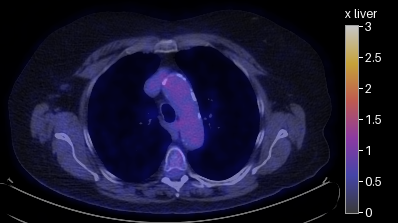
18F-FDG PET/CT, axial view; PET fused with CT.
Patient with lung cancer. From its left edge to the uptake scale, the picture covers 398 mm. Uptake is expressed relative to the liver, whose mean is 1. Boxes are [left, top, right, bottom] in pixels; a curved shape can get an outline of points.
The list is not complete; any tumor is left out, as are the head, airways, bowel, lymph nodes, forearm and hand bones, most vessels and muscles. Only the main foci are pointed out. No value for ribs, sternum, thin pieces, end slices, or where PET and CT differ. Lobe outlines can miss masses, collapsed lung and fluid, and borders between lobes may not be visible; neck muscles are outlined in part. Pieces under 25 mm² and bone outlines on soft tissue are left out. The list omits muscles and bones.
Thoracic level.
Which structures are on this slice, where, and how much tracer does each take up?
| Structure | Location | Uptake |
|---|---|---|
| left lower lobe | [188, 152, 239, 179] | mean uptake 0.2 times the liver's |
| left upper lobe | [176, 47, 257, 166] | mean uptake 0.2 times the liver's |
| right upper lobe | [88, 53, 170, 181] | mean uptake 0.2 times the liver's |
| aorta | [164, 73, 204, 149] | mean uptake 0.8 times the liver's |